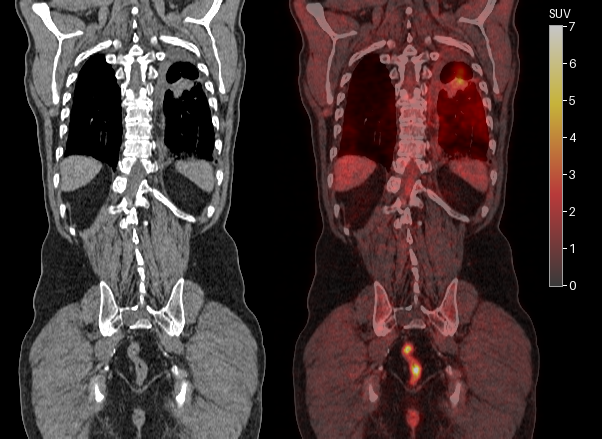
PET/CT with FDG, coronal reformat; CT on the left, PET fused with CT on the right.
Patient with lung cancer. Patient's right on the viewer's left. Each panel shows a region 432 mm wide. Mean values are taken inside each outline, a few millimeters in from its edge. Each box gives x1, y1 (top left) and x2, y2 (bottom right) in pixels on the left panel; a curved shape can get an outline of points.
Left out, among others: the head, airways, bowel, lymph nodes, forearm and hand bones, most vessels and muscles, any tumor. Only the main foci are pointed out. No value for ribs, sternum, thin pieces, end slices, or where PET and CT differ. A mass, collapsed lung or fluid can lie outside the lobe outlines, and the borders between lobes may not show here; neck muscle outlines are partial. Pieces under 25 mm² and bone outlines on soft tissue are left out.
The plane lies in the back part of the trunk.
Anatomy and uptake:
- Liver: x1=60 y1=156 x2=101 y2=190; mean SUV 1.9
- Lower lobe of the left lung: outline 197,84 199,84 199,89 204,97 201,102 199,98 198,102 194,102 187,110 186,108 184,109 184,112 189,116 194,116 195,120 193,127 194,119 191,121 189,117 186,122 189,128 187,129 186,138 189,137 189,140 188,138 185,141 184,157 181,129 179,129 179,143 176,149 177,146 171,140 173,137 170,136 170,128 173,127 173,124 169,123 170,114 168,112 167,115 164,113 163,101 167,90 169,90 168,97 175,101 182,97 183,92 188,94 195,92 and x1=166 y1=64 x2=197 y2=82 and x1=203 y1=124 x2=212 y2=155 and x1=165 y1=122 x2=168 y2=140
- Lower lobe of the right lung: x1=65 y1=66 x2=121 y2=168; mean SUV 0.7, well below the liver
- Upper lobe of the right lung: x1=79 y1=54 x2=108 y2=78
- Spleen: x1=175 y1=161 x2=213 y2=190; mean SUV 1.6, below the liver
- Left paraspinal muscles: x1=139 y1=203 x2=186 y2=307 and x1=138 y1=2 x2=158 y2=50; mean SUV 0.7
- Right paraspinal muscles: x1=87 y1=225 x2=137 y2=303 and x1=110 y1=11 x2=132 y2=52; mean SUV 0.7
- Left gluteus maximus: x1=182 y1=302 x2=254 y2=438; mean SUV 0.7
- Right gluteus maximus: x1=32 y1=302 x2=91 y2=438; mean SUV 0.7
- Left gluteus medius: x1=185 y1=281 x2=204 y2=320; mean SUV 0.7
- Right gluteus medius: x1=81 y1=285 x2=97 y2=316; mean SUV 0.7
- Left iliac bone: x1=164 y1=278 x2=183 y2=335; mean SUV 1.3
- Left ischium: x1=175 y1=381 x2=186 y2=406 and x1=172 y1=366 x2=177 y2=374
- Right iliac bone: x1=98 y1=280 x2=116 y2=335; mean SUV 1.4
- Right ischium: x1=95 y1=383 x2=102 y2=402
- Sacrum: x1=109 y1=304 x2=150 y2=335 and outline 147,306 155,311 163,308 162,314 172,323 172,335 169,335 158,321 155,320 154,315 149,312; mean SUV 0.8
- Left scapula: outline 213,0 221,0 208,25 220,64 223,93 219,89 219,66 213,50 213,43 205,26 202,23 183,22 186,17 191,19 204,17; mean SUV 0.9
- Right scapula: outline 34,4 46,4 48,14 61,34 71,34 76,30 81,32 81,35 63,38 60,43 54,71 55,91 58,96 55,104 52,79 54,58 58,50 59,41 35,12 32,7; mean SUV 0.7
- Vertebrae (parts of 17 levels): x1=131 y1=8 x2=137 y2=14 and x1=133 y1=21 x2=135 y2=27 and x1=133 y1=34 x2=137 y2=42 and x1=151 y1=38 x2=156 y2=44 and x1=114 y1=39 x2=120 y2=48 and x1=128 y1=45 x2=141 y2=55 and x1=137 y1=51 x2=154 y2=67 and x1=115 y1=54 x2=132 y2=67 and x1=140 y1=66 x2=146 y2=83 and x1=124 y1=68 x2=129 y2=85 and x1=124 y1=88 x2=149 y2=104 and x1=125 y1=105 x2=150 y2=121 and x1=125 y1=124 x2=151 y2=138 and x1=123 y1=141 x2=151 y2=157 and x1=121 y1=158 x2=135 y2=173 and x1=142 y1=159 x2=150 y2=173 and x1=115 y1=176 x2=125 y2=190 and x1=135 y1=180 x2=150 y2=205 and outline 123,197 125,199 125,207 128,210 134,208 137,219 137,222 128,222 125,226 128,214 123,209 114,213 109,211 110,206 119,204 and x1=142 y1=197 x2=148 y2=207 and x1=119 y1=218 x2=124 y2=228 and x1=144 y1=221 x2=146 y2=224 and x1=133 y1=229 x2=137 y2=243 and x1=135 y1=250 x2=141 y2=264 and x1=137 y1=268 x2=144 y2=279 and x1=140 y1=283 x2=144 y2=292; mean SUV 1.3
- Right ribs: outline 105,41 110,41 109,46 101,48 96,52 89,53 81,59 77,65 75,65 76,58 79,54 90,51 and x1=106 y1=54 x2=114 y2=63 and x1=115 y1=68 x2=122 y2=78 and x1=67 y1=73 x2=75 y2=85 and x1=121 y1=84 x2=124 y2=95 and x1=63 y1=94 x2=69 y2=104 and x1=61 y1=109 x2=67 y2=121 and x1=60 y1=126 x2=66 y2=138 and x1=56 y1=148 x2=62 y2=160 and x1=53 y1=174 x2=57 y2=187 and x1=112 y1=182 x2=118 y2=192 and x1=60 y1=204 x2=64 y2=217 and x1=69 y1=227 x2=74 y2=234
- Left ribs: outline 162,38 176,38 191,43 197,49 199,55 198,57 196,53 180,44 165,42 and x1=155 y1=53 x2=160 y2=59 and x1=198 y1=64 x2=207 y2=76 and x1=148 y1=66 x2=156 y2=78 and x1=206 y1=83 x2=212 y2=93 and x1=147 y1=83 x2=152 y2=95 and x1=208 y1=98 x2=216 y2=110 and x1=150 y1=101 x2=151 y2=108 and x1=212 y1=116 x2=218 y2=130 and x1=215 y1=141 x2=221 y2=153 and x1=152 y1=163 x2=156 y2=170 and x1=217 y1=171 x2=221 y2=185 and outline 153,189 156,189 179,212 191,216 193,220 175,215 167,203 162,202 153,194 and x1=208 y1=206 x2=213 y2=217
There is a focus of increased uptake in the chest, left of the midline, next to the lower lobe of the left lung (SUV up to 4.2 here), at x1=177 y1=68 x2=193 y2=87.
There is increased uptake outside the named organs at x1=138 y1=366 x2=144 y2=376 and x1=130 y1=347 x2=135 y2=352 (highest among them: peak above the display maximum of SUV 7).